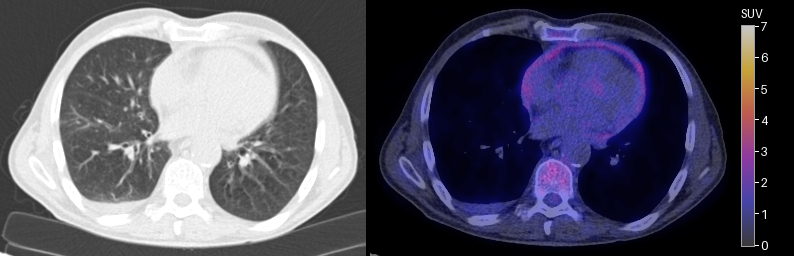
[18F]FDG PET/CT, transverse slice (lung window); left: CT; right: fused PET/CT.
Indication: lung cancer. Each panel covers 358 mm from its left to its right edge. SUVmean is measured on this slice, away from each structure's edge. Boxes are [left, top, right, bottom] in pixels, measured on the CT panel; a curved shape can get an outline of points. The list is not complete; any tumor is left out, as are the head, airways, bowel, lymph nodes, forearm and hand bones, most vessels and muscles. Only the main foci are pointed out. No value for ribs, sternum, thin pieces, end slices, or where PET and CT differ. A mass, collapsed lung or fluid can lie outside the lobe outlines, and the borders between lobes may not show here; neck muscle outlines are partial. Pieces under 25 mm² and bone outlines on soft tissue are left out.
The slice passes through the chest.
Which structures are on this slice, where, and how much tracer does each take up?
[{"structure": "lower lobe of the left lung", "location": "[209, 127, 316, 220]", "uptake": "mean SUV 0.3"}, {"structure": "lower lobe of the right lung", "location": "[58, 95, 170, 201]", "uptake": "mean SUV 0.4"}, {"structure": "middle lobe of the right lung", "location": "[63, 36, 171, 120]", "uptake": "mean SUV 0.4"}, {"structure": "upper lobe of the left lung", "location": "[258, 41, 316, 131]", "uptake": "mean SUV 0.3"}, {"structure": "heart muscle", "location": "[220, 69, 276, 123]", "uptake": "mean SUV 1.4"}, {"structure": "left atrium", "location": "[168, 101, 236, 134]", "uptake": "mean SUV 1.3"}, {"structure": "right atrium", "location": "[151, 59, 188, 106]", "uptake": "mean SUV 1.6"}, {"structure": "left ventricle", "location": "[211, 83, 262, 114]", "uptake": "mean SUV 1.5"}, {"structure": "right ventricle", "location": "[198, 49, 254, 77]", "uptake": "mean SUV 1.2"}, {"structure": "aorta", "location": "[191, 139, 220, 166]", "uptake": "mean SUV 1.1"}, {"structure": "left paraspinal muscles", "location": "[183, 218, 230, 237]", "uptake": "mean SUV 0.6"}, {"structure": "right paraspinal muscles", "location": "[134, 215, 173, 235]", "uptake": "mean SUV 0.7"}, {"structure": "right scapula", "location": "[29, 157, 54, 186]", "uptake": "mean SUV 0.8"}, {"structure": "sternum", "location": "[173, 24, 207, 40]"}, {"structure": "vertebrae (parts of two levels)", "location": "[149, 159, 211, 222] and [174, 221, 180, 232]", "uptake": "mean SUV 2.1"}, {"structure": "right ribs", "location": "[51, 84, 62, 122] and [54, 143, 63, 171] and [63, 181, 83, 209] and [100, 215, 131, 225]"}, {"structure": "left ribs", "location": "[298, 53, 322, 95] and [315, 123, 324, 152] and [298, 170, 316, 202] and [251, 213, 287, 229]"}]